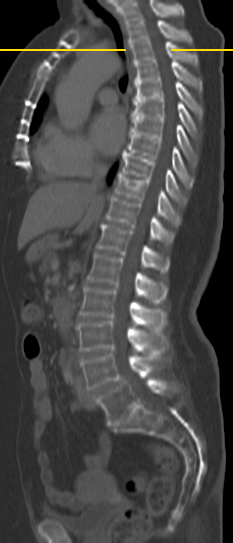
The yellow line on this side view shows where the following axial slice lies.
The slice is at T3.
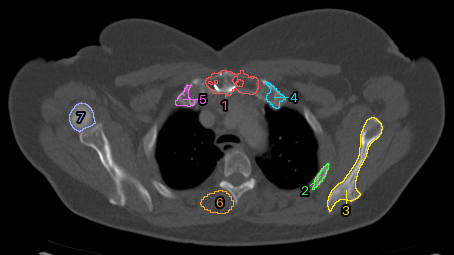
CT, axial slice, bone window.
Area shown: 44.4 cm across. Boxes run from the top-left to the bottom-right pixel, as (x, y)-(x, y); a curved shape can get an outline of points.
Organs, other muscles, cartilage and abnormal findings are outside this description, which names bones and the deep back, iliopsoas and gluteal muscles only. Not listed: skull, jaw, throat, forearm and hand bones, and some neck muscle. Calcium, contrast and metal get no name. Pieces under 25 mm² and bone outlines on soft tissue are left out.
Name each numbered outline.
1: sternum
2: left 3rd rib
3: left scapula
4: left 1st rib
5: right 1st rib
6: right deep back muscles
7: right humerus
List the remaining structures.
T3 vertebra: (224, 151)-(251, 176) and (220, 180)-(254, 202)
Left 2nd rib: (304, 110)-(322, 133)
Right 2nd rib: (144, 125)-(156, 156)
Right 3rd rib: (152, 180)-(175, 196)
Right scapula: outline (96, 123) (101, 124) (115, 160) (147, 190) (150, 207) (129, 181) (124, 184) (126, 202) (111, 201) (116, 194) (114, 183) (96, 151) (79, 137) (81, 131)
Left deep back muscles: (241, 191)-(271, 213)